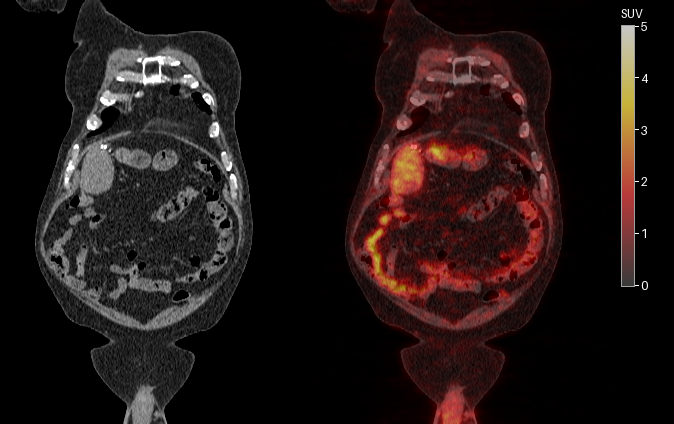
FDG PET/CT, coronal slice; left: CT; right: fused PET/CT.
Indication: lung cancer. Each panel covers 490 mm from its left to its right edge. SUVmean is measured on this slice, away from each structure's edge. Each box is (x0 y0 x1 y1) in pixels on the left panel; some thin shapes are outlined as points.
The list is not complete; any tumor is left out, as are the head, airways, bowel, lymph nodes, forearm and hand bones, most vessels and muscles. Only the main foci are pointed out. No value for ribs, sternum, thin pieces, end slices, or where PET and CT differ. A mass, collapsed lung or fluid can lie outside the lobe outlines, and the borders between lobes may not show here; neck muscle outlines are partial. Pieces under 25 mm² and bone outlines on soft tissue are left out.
The plane lies in the front part of the trunk.
The liver is at (79 144 113 192), SUVmean 2.5. The right middle lobe is at outline 110,109 113,109 117,113 110,125 99,132 91,134 93,131 99,131 103,127 104,120 102,114. Left upper lobe at outline 194,94 199,94 203,102 207,105 207,110 209,111 209,113 206,112 196,100 194,100 194,98 192,97 and (173 88 176 93). The stomach is at (117 148 176 170), SUVmean 1.6. The sternum is at (140 56 161 83). Left ribs at (203 94 213 104) and (212 124 218 136).